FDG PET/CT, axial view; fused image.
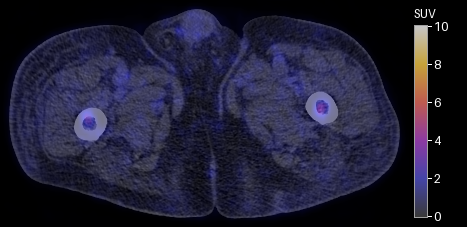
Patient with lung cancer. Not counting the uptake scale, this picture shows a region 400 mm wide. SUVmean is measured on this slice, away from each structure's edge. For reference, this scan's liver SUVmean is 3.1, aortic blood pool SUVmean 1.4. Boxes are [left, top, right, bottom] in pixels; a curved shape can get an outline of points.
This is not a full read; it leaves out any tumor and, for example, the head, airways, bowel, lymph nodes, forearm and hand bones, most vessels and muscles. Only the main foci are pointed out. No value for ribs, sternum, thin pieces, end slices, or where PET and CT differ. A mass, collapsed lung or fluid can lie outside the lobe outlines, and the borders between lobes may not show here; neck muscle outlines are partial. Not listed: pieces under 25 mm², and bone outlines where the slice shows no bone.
Level of the upper thighs, below the pelvic bones.
Left gluteus maximus, [304, 142, 339, 175], SUVmean 0.7. Right gluteus maximus [86, 152, 162, 192]: SUVmean 0.5. Left femur [306, 91, 337, 124]: SUVmean 1.7. Right femur [74, 107, 106, 140]: SUVmean 1.4.